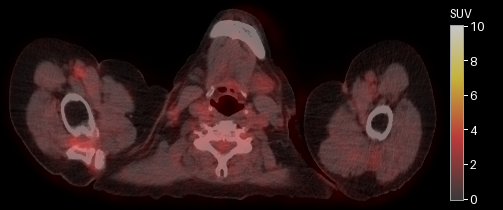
FDG PET/CT, axial view; PET fused with CT.
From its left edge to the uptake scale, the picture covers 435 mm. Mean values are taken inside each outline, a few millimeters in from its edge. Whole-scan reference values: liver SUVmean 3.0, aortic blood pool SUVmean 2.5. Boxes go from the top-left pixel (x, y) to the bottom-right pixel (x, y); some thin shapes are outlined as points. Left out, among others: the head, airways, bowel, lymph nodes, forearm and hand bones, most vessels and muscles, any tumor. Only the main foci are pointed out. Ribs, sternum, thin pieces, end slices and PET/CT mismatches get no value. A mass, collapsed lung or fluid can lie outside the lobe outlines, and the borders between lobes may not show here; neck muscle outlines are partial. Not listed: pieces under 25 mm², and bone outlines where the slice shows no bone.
Level of the middle cervical spine.
| Structure | Location | Uptake |
|---|---|---|
| left deep back muscles (part) | (230, 157) to (250, 176) | SUVmean about 1.4 |
| right deep back muscles (part) | (188, 156) to (209, 171) | - |
| right clavicle | (95, 151) to (104, 167) | - |
| left humerus | (367, 105) to (392, 139) | SUVmean about 0.5 |
| right humerus | (61, 93) to (96, 138) | SUVmean about 0.5 |
| right scapula | (66, 143) to (94, 162) | SUVmean about 2.0 |
| cervical vertebra | (194, 122) to (251, 175) | SUVmean about 1.8 |